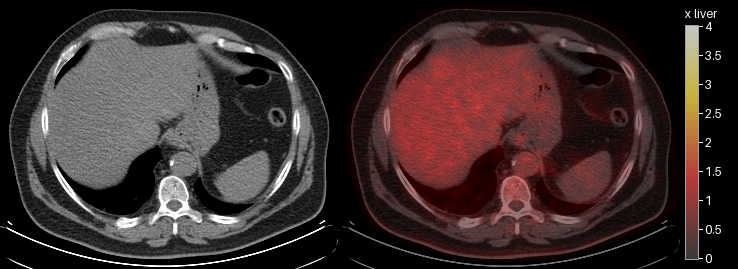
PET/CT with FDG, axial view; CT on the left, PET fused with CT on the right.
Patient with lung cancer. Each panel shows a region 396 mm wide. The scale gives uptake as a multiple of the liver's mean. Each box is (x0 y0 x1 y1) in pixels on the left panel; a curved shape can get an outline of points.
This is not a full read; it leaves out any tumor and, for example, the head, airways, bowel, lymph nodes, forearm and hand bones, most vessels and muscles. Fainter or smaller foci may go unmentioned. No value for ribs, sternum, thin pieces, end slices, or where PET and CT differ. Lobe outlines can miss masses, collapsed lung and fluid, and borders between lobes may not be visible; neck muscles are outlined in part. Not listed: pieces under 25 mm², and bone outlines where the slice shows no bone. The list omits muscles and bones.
Lower chest and upper abdomen.
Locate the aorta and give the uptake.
At (170 152 196 176); mean uptake 0.8 times the liver's.
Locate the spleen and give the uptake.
At (214 151 268 200); mean uptake 0.5 times the liver's.
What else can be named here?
Inferior vena cava: (138 134 154 147)
Liver: (50 40 199 185); here 1.0 times the whole liver's mean
Left upper lobe: (238 54 278 71)
Right middle lobe: (58 49 83 78)
Stomach: (177 59 219 154); mean uptake 0.6 times the liver's
Left lower lobe: outline 198,179 204,190 215,200 234,205 249,205 233,213 218,213 197,195 195,184
Right lower lobe: outline 155,147 158,147 159,159 151,170 154,177 153,190 148,199 130,214 114,214 90,204 70,186 61,172 83,187 101,191 118,186 127,177 134,161; mean uptake 0.4 times the liver's